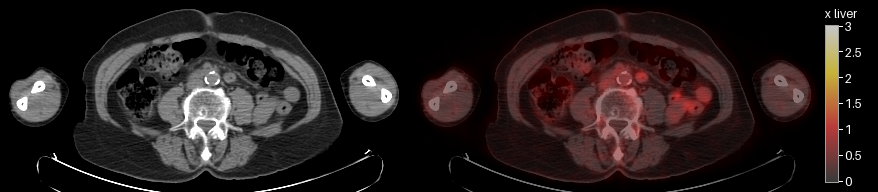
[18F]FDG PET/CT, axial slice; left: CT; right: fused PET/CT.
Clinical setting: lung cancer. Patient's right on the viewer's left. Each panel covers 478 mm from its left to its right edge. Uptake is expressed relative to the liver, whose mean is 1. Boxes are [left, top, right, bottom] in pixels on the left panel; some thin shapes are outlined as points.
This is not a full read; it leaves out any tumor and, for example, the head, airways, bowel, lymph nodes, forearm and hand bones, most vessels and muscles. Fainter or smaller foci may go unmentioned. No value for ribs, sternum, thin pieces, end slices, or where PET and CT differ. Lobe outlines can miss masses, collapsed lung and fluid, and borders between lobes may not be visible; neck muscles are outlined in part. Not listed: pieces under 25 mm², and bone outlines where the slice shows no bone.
The slice passes through the abdomen.
The aorta is at [205, 71, 218, 85]. IVC at [187, 78, 202, 87]. Left paraspinal muscles, [212, 136, 253, 168], about 0.2 x liver. Right paraspinal muscles [155, 136, 200, 169]: about 0.3 x liver. Left psoas muscle, [231, 89, 251, 123], about 0.2 x liver. Right psoas muscle, [159, 88, 180, 123], about 0.3 x liver. The vertebrae (parts of two levels) are at [172, 89, 240, 138] and [213, 131, 219, 137] and [199, 132, 205, 141] and [189, 133, 196, 137] and [202, 148, 209, 158], about 0.4 x liver.